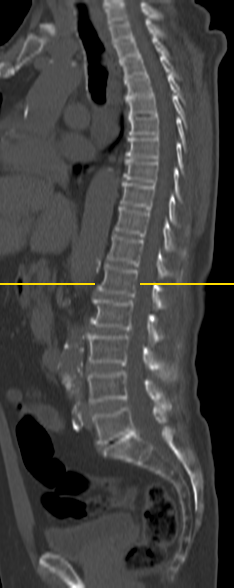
The yellow line on this side view shows where the following axial slice lies.
The line runs through the body of L1.
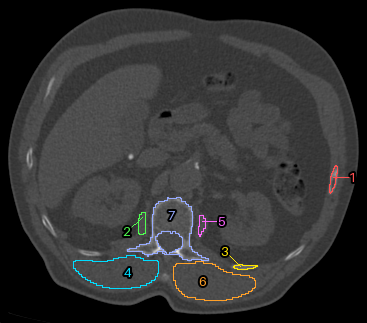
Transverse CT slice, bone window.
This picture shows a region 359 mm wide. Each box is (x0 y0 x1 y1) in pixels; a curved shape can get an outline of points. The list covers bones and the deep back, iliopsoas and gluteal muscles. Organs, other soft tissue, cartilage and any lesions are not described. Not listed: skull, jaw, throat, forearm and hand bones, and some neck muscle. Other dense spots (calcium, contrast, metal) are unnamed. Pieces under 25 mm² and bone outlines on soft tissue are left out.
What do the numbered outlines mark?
1: left rib 10
2: right psoas muscle
3: left rib 12
4: right paraspinal muscles
5: left psoas muscle
6: left paraspinal muscles
7: L1
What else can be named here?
Part of T12: (162 274 168 279)
Left rib 11: (286 244 304 258)
Right rib 9: (46 80 52 94)
Right rib 10: (27 147 32 166)
Right rib 11: (42 214 53 233)
Right rib 12: (78 249 97 255)